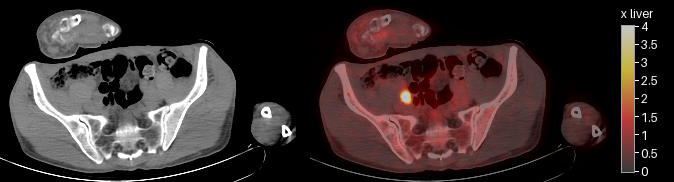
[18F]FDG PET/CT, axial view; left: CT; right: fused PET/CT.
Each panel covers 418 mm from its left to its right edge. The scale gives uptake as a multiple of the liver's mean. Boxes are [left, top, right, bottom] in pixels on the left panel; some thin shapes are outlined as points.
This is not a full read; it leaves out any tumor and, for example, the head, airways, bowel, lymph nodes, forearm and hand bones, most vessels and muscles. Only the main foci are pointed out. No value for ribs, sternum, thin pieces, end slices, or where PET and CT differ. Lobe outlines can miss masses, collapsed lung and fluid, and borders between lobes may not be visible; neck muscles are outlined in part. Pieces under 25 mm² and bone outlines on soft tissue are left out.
The slice passes through the pelvis.
The left iliac artery is at [152, 90, 160, 97]. Right iliac artery: [88, 99, 93, 101]. Left iliac vein at [147, 96, 160, 106]. The right iliac vein is at [85, 102, 95, 109]. The left deep back muscles are at [139, 155, 154, 162]. The right deep back muscles are at [107, 157, 127, 165]. Left gluteus maximus [165, 120, 219, 159]: mean uptake 0.3 times the liver's. Right gluteus maximus [32, 138, 91, 166]: mean uptake 0.3 times the liver's. Left gluteus medius outline 218,63 225,67 231,79 231,93 227,104 213,116 182,129 182,124 189,114 215,90: mean uptake 0.3 times the liver's. The right gluteus medius is at [11, 93, 71, 140], mean uptake 0.4 times the liver's. Left gluteus minimus outline 208,55 213,56 217,63 216,86 205,99 193,106 193,102 202,94 207,85 206,58: mean uptake 0.3 times the liver's. The right gluteus minimus is at outline 24,78 29,83 34,103 54,120 37,116 26,107 22,97, mean uptake 0.4 times the liver's. Left iliopsoas [153, 56, 197, 102]: mean uptake 0.4 times the liver's. Right iliopsoas [41, 80, 91, 114]: mean uptake 0.4 times the liver's. Left ilium outline 202,46 206,47 205,88 186,109 174,138 168,147 163,149 163,122 168,112 167,108 183,100 194,87: mean uptake 0.8 times the liver's. Right ilium, outline 31,64 34,65 38,82 47,101 66,115 79,116 79,120 87,129 88,138 100,162 94,161 82,150 68,129 57,118 38,106 30,76 25,70 25,67, mean uptake 0.8 times the liver's. Sacrum, [80, 107, 167, 159], mean uptake 0.8 times the liver's.
Further areas of uptake in the abdomen or pelvis: [90, 89, 100, 103]; peak above 4 times the liver's mean, the top of the scale.